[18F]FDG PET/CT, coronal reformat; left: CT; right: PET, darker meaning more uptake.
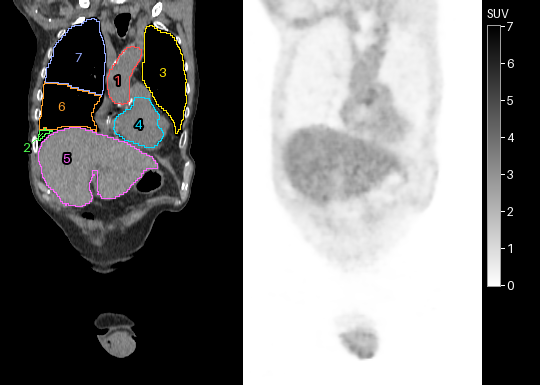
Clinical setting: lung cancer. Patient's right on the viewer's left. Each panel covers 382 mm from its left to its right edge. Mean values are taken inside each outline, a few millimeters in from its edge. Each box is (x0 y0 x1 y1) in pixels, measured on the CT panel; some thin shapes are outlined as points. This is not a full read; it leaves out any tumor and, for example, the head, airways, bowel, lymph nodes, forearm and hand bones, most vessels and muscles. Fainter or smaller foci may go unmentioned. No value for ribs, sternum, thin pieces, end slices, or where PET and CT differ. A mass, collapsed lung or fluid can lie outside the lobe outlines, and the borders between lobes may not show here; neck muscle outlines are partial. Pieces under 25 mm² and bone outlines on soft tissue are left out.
The plane lies in the front part of the trunk.
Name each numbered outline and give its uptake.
1: aorta, SUVmean about 2.1, below the liver
2: right lower lobe
3: left upper lobe, SUVmean about 0.4, well below the liver
4: right ventricle, SUVmean about 1.8, below the liver
5: liver, SUVmean about 2.5
6: right middle lobe, SUVmean about 0.3, well below the liver
7: right upper lobe, SUVmean about 0.4, well below the liver
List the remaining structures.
Stomach: (133 169 162 192); SUVmean about 0.8, well below the liver
Left thyroid lobe: (130 7 133 17)
Myocardium: (158 116 168 131)
Right atrium: (93 97 113 131); SUVmean about 1.7, below the liver
Portal and splenic vein: (93 171 96 173)
Pulmonary artery: (131 83 149 97); SUVmean about 1.9, below the liver
Left clavicle: (152 4 161 17)
Right clavicle: (79 0 88 8)
Vertebra: (111 0 124 3)
Right ribs: (72 18 83 25) and (57 30 64 38) and (48 49 52 59) and (41 69 45 78) and (37 91 41 101) and (35 109 39 120) and (32 137 36 152)
Left ribs: (153 23 166 31) and (175 37 179 43) and (184 63 187 71) and (186 84 188 94) and (184 107 188 117) and (179 132 185 147)